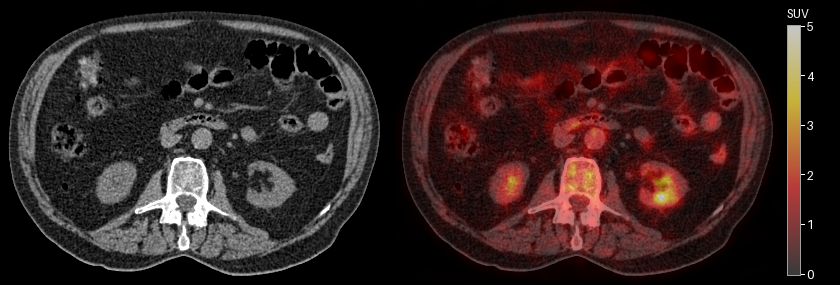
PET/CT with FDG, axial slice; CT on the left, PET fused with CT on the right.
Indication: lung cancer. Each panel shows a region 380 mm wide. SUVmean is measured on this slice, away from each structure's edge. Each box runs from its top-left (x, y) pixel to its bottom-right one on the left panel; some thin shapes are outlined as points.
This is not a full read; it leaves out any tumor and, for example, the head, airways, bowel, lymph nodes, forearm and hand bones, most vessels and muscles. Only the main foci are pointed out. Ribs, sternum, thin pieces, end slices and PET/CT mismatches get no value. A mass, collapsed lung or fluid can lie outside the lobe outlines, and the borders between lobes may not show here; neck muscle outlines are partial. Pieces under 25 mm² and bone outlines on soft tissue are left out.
Abdomen.
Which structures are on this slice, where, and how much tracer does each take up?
The left kidney is at (247, 161) to (294, 208), SUVmean 2.4. The right kidney is at (96, 161) to (135, 203), SUVmean 1.7. Aorta, (192, 127) to (212, 148), SUVmean 1.8. Inferior vena cava at (161, 135) to (180, 146). Left deep back muscles, (193, 219) to (266, 255), SUVmean 0.7. Right deep back muscles (98, 216) to (174, 252): SUVmean 0.7. Left psoas (213, 172) to (228, 206): SUVmean 1.0. The right psoas is at (142, 172) to (160, 200), SUVmean 1.1. The vertebrae (parts of two levels) are at outline (176, 158) (194, 158) (203, 162) (208, 181) (204, 198) (229, 215) (212, 209) (206, 213) (206, 225) (199, 225) (201, 215) (195, 209) (198, 199) (184, 192) (175, 196) (177, 206) (168, 213) (168, 222) (159, 222) (160, 208) (135, 211) (167, 194) (170, 170) and (169, 211) to (180, 223) and (189, 212) to (199, 226) and (178, 227) to (189, 249), SUVmean 2.2.
Increased uptake in or close to the left kidney lies at (264, 194) to (272, 200); peak above SUV 5, the top of the scale.